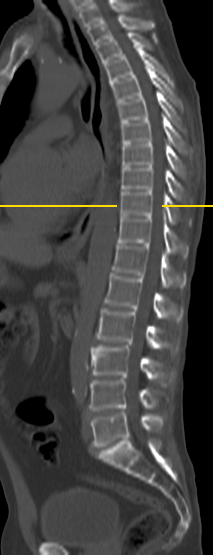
Sagittal CT along the spine; the yellow line, broken over the vertebra, marks the level of the next picture.
The line runs through the body of T10.
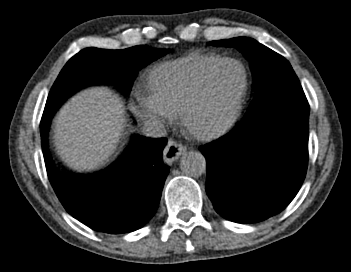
CT, axial slice, soft-tissue window.
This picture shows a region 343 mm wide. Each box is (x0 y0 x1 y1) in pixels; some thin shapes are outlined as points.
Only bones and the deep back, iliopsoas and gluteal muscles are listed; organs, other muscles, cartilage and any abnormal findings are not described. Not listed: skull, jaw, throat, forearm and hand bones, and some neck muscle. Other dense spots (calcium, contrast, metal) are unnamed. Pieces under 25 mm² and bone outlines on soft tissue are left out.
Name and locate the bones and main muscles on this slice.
[{"structure": "part of T9", "location": "(187 240 192 249)"}, {"structure": "T10 vertebra", "location": "(161 176 210 240)"}, {"structure": "left 6th rib", "location": "(267 39 289 57)"}, {"structure": "left 7th rib", "location": "(302 80 317 109)"}, {"structure": "left 8th rib", "location": "(308 132 317 163)"}, {"structure": "left 9th rib", "location": "(279 184 309 220)"}, {"structure": "left 10th rib", "location": "(223 221 252 231)"}, {"structure": "right 7th rib", "location": "(33 90 46 128)"}, {"structure": "right 8th rib", "location": "(36 150 46 186)"}, {"structure": "right 9th rib", "location": "(64 215 101 240)"}, {"structure": "right 10th rib", "location": "(125 227 149 240)"}, {"structure": "sternum", "location": "(161 37 176 42)"}, {"structure": "left deep back muscles", "location": "(193 229 241 248)"}, {"structure": "right deep back muscles", "location": "(133 233 184 252)"}]